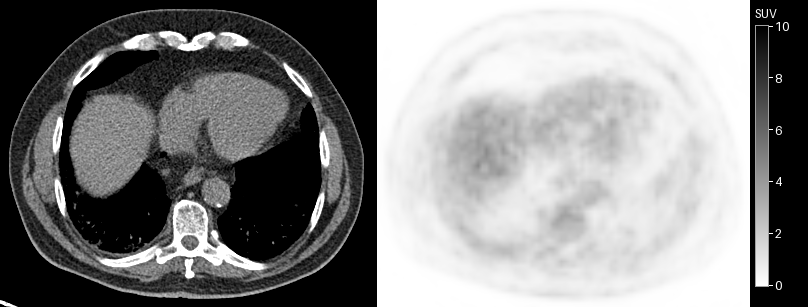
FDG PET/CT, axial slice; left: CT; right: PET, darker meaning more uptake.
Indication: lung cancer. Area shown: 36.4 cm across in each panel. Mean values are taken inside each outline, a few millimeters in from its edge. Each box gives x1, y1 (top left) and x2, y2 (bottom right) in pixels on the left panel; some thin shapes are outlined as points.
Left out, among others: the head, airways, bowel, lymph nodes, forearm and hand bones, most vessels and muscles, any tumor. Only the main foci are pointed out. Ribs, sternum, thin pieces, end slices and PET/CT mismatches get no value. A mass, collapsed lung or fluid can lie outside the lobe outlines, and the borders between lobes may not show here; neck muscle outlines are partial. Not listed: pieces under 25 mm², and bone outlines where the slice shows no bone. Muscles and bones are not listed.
Level of the lung bases and upper abdomen.
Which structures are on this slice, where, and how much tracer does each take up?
Anatomy and uptake:
Liver: x1=72 y1=95 x2=152 y2=193; SUVmean 3.2
Left lower lobe: x1=218 y1=140 x2=320 y2=261; SUVmean 1.1, well below the liver
Right lower lobe: x1=59 y1=128 x2=169 y2=255; SUVmean 1.3, below the liver
Right middle lobe: outline 138,51 155,51 155,57 136,65 114,81 85,91 71,127 64,127 65,112 76,86 113,54; SUVmean 0.3, well below the liver
Left upper lobe: x1=292 y1=105 x2=318 y2=144
Myocardium: outline 269,85 285,92 289,102 288,114 277,133 248,158 232,161 219,156 205,138 207,119 233,95; SUVmean 1.9, below the liver
Right atrium: x1=158 y1=95 x2=195 y2=144; SUVmean 2.5, below the liver
Left ventricle: x1=216 y1=94 x2=280 y2=147; SUVmean 2.1, below the liver
Right ventricle: x1=179 y1=72 x2=268 y2=124; SUVmean 2.2, below the liver
Aorta: x1=202 y1=177 x2=231 y2=207; SUVmean 2.4, below the liver
Inferior vena cava: x1=159 y1=134 x2=180 y2=154